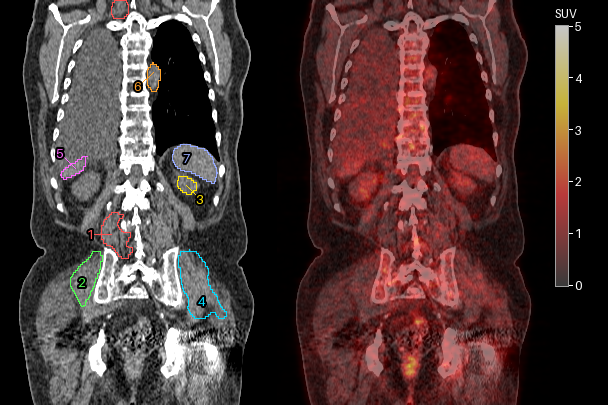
18F-FDG PET/CT, coronal reformat; CT on the left, PET fused with CT on the right.
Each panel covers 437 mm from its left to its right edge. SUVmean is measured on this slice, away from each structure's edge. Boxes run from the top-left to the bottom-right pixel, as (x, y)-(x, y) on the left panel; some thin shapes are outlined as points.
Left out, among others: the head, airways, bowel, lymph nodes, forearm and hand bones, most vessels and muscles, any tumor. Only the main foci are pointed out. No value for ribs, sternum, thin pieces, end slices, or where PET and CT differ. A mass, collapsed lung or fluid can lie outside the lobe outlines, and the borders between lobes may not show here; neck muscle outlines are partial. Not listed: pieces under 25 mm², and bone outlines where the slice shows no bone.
The plane lies in the back part of the trunk.
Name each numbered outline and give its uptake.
1: right deep back muscles, SUVmean 0.7
2: right gluteus medius, SUVmean 0.7
3: left kidney, SUVmean 1.8
4: left gluteus medius, SUVmean 0.9
5: liver, SUVmean 1.5
6: aorta
7: spleen, SUVmean 1.2
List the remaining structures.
Right kidney: (70, 172)-(100, 200)
Left lower lobe: (151, 26)-(218, 158); SUVmean 0.5
Left upper lobe: (160, 21)-(191, 40)
Left deep back muscles: (143, 197)-(177, 254) and (137, 0)-(156, 16); SUVmean 0.9
Left gluteus maximus: (185, 379)-(210, 404) and (217, 313)-(231, 329); SUVmean 0.7
Right gluteus maximus: (37, 274)-(76, 400); SUVmean 0.6
Left ilium: (163, 247)-(181, 305); SUVmean 1.3
Left hip bone: (160, 326)-(182, 378); SUVmean 1.1
Right ilium: (93, 247)-(115, 303); SUVmean 1.5
Right ischium: (88, 328)-(105, 374); SUVmean 0.9
Sacrum: (142, 272)-(166, 303) and (107, 272)-(133, 301) and (125, 285)-(147, 297); SUVmean 1.3
Left femur: (203, 343)-(217, 361)
Left scapula: outline (212, 0) (218, 1) (207, 19) (207, 25) (212, 34) (216, 54) (218, 81) (216, 81) (215, 76) (213, 47) (205, 21) (201, 16) (194, 18) (183, 10) (183, 7) (185, 7) (194, 15) (197, 13) (198, 15) (207, 15)
Right scapula: outline (51, 4) (56, 6) (59, 18) (65, 26) (71, 22) (82, 21) (89, 15) (88, 21) (69, 25) (64, 34) (56, 71) (57, 98) (53, 102) (57, 56) (64, 30) (54, 18) (49, 8)
Vertebrae (parts of 17 levels): (130, 0)-(135, 8) and (126, 11)-(144, 21) and (123, 21)-(145, 38) and (123, 39)-(147, 53) and (124, 52)-(146, 66) and (123, 67)-(145, 80) and (122, 81)-(146, 93) and (122, 94)-(147, 110) and (121, 109)-(150, 123) and (121, 124)-(151, 140) and (120, 141)-(152, 160) and (121, 161)-(149, 173) and (114, 180)-(150, 209) and (156, 184)-(161, 190) and (121, 199)-(125, 209) and (144, 199)-(149, 207) and (107, 202)-(111, 209) and (131, 208)-(139, 224) and (147, 219)-(149, 222) and (121, 221)-(124, 228) and (134, 227)-(141, 245) and (135, 246)-(144, 258) and (126, 261)-(150, 273); SUVmean 1.5
Right ribs: (107, 21)-(119, 29) and (72, 41)-(80, 53) and (68, 62)-(73, 72) and (64, 79)-(69, 89) and (61, 96)-(67, 104) and (57, 109)-(62, 121) and (54, 129)-(57, 140) and (51, 150)-(53, 162) and (51, 178)-(55, 188) and (56, 204)-(61, 211)
Left ribs: (178, 15)-(191, 25) and (147, 17)-(168, 29) and (192, 34)-(199, 44) and (199, 54)-(204, 65) and (204, 71)-(210, 81) and (209, 90)-(213, 100) and (213, 111)-(216, 123) and (216, 133)-(220, 145) and (220, 167)-(224, 177) and (214, 197)-(218, 205)